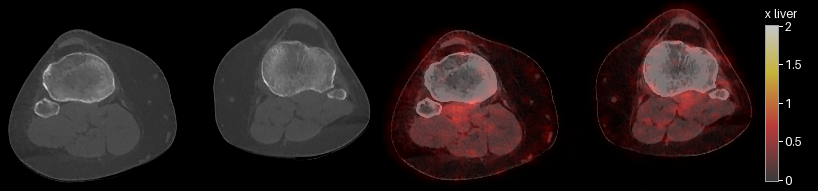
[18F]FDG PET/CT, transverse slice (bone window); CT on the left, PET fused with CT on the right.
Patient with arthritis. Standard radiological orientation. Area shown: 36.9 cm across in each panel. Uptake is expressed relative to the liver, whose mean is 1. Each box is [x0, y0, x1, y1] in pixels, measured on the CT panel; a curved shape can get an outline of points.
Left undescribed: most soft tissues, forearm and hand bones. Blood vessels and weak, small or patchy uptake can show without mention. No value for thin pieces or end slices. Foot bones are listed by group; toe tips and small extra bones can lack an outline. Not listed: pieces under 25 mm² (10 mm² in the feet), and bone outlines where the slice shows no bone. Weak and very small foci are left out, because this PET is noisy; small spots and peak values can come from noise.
At or near the knees.
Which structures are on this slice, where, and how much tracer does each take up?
Structures:
- Left fibula: [326, 86, 346, 99]
- Right fibula: [34, 96, 59, 116]; mean uptake 0.2 times the liver's
- Left tibia: [261, 40, 335, 95]; mean uptake 0.1 times the liver's
- Right tibia: [43, 51, 114, 104]; mean uptake 0.1 times the liver's